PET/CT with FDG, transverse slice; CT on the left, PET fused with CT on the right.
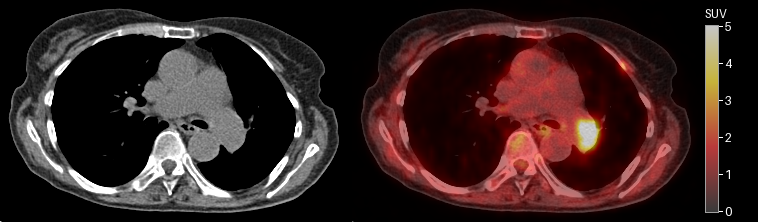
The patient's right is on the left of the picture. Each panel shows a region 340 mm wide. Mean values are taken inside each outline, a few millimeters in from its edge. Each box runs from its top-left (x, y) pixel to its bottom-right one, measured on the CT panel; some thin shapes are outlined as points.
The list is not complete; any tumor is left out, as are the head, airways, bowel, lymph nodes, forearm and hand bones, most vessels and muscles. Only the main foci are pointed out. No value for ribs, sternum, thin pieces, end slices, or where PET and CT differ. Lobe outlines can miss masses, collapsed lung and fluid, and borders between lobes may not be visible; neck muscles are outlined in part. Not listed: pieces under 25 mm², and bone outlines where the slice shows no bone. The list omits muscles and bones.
The slice passes through the chest.
The left lower lobe is at (198, 155) to (240, 190). Right lower lobe (54, 115) to (167, 185): SUVmean about 0.4. The left upper lobe is at (198, 34) to (294, 186), SUVmean about 0.5. Right upper lobe (52, 35) to (182, 122): SUVmean about 0.4. Aorta (160, 49) to (196, 85) and (188, 130) to (219, 162): SUVmean about 1.4. Pulmonary artery, (152, 67) to (240, 145), SUVmean about 1.3 outside the focus.
Focal uptake at the edge of the pulmonary artery, at (226, 120) to (246, 148): peak over SUV 5, where the scale ends.